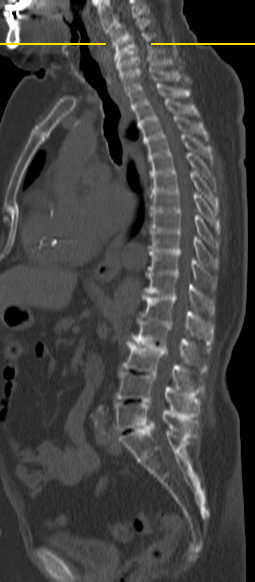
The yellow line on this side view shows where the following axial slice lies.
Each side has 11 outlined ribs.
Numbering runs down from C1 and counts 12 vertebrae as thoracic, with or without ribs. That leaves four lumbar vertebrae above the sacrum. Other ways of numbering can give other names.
Level: C4.
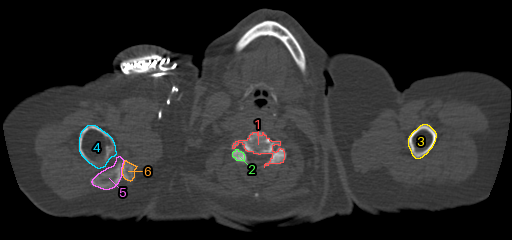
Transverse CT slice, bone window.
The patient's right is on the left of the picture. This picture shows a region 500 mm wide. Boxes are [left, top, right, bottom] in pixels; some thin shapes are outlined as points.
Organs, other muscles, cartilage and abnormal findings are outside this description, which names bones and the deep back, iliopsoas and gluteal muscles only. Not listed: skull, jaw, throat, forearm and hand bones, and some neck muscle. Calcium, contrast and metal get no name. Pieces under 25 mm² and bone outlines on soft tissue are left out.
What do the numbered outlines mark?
1: C4
2: C5
3: left humerus
4: right humerus
5: right scapula
6: right clavicle